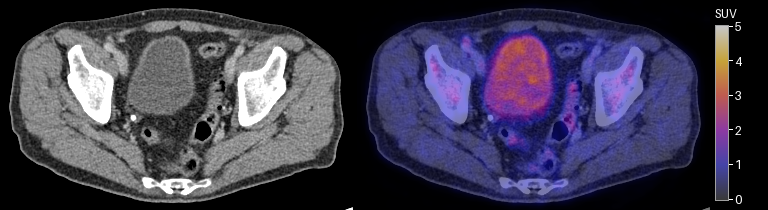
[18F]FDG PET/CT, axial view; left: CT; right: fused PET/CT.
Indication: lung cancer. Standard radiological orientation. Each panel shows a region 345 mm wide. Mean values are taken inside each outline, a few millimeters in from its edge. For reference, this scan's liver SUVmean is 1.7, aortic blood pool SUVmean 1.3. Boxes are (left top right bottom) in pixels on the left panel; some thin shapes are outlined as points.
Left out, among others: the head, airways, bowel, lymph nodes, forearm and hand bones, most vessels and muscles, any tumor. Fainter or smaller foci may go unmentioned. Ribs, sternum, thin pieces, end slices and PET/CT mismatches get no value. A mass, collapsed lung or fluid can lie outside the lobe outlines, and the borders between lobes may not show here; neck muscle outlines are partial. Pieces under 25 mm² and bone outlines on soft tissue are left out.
Pelvis.
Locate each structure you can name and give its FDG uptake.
Structures:
Urinary bladder: (128 36 191 111); peak SUV 3.3 in this picture
Left external iliac artery: (235 45 245 55)
Right external iliac artery: (104 42 114 50)
Left external iliac vein: (224 55 235 80)
Right external iliac vein: (115 50 128 75)
Left gluteus maximus: (219 130 325 184); SUVmean 0.5
Right gluteus maximus: outline 25,113 53,127 66,128 109,151 128,165 140,184 129,186 108,175 62,160 33,134; SUVmean 0.6
Left gluteus medius: (263 59 331 137); SUVmean 0.6
Right gluteus medius: (21 51 66 126); SUVmean 0.6
Left gluteus minimus: outline 298,55 308,61 302,89 274,120 266,121 289,86 293,61; SUVmean 0.6
Right gluteus minimus: outline 49,48 57,51 61,77 84,115 65,106 50,81 45,70; SUVmean 0.6
Left iliopsoas: (238 36 287 69); SUVmean 0.8
Right iliopsoas: (65 33 114 72); SUVmean 0.8
Left ilium: (238 47 286 126); SUVmean 1.2
Right ilium: (69 45 112 123); SUVmean 1.2
Sacrum: (142 178 209 194)